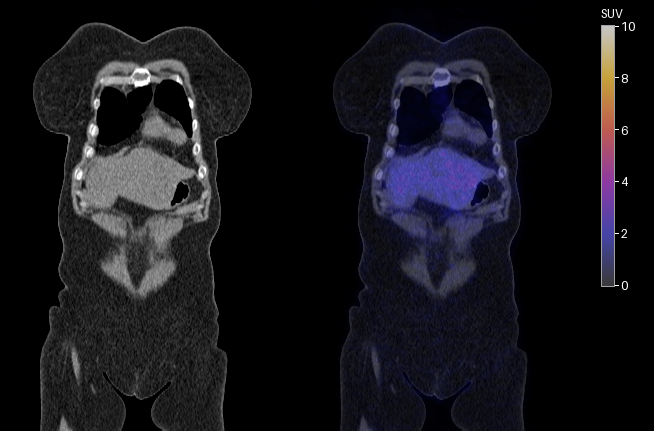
[18F]FDG PET/CT, coronal slice; CT on the left, PET fused with CT on the right.
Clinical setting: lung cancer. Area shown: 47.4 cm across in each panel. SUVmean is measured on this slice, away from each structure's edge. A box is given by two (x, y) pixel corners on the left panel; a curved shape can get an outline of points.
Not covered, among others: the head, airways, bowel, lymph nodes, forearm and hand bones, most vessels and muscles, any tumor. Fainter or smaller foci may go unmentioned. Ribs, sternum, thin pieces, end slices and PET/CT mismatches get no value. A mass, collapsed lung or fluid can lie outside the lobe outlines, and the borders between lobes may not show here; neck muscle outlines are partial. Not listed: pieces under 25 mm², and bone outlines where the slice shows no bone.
The plane lies in the front part of the trunk.
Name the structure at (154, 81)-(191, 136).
Upper lobe of the left lung, mean SUV 0.3.
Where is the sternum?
At (131, 67)-(149, 85).
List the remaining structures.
Left ribs: (179, 77)-(181, 83) and (189, 99)-(192, 108) and (193, 120)-(196, 128) and (194, 144)-(199, 153) and (199, 167)-(205, 175)
Upper lobe of the right lung: (100, 88)-(125, 104) and (128, 86)-(151, 104)
Right ribs: (93, 99)-(97, 108) and (88, 126)-(91, 132) and (84, 148)-(87, 153) and (74, 169)-(78, 177)
Right ventricle: (143, 112)-(175, 141); mean SUV 0.9
Liver: (85, 148)-(193, 209); mean SUV 2.0
Middle lobe of the right lung: (96, 103)-(145, 143); mean SUV 0.4
Heart muscle: (176, 129)-(186, 143)
Stomach with its contents: (163, 182)-(189, 211); mean SUV 0.6